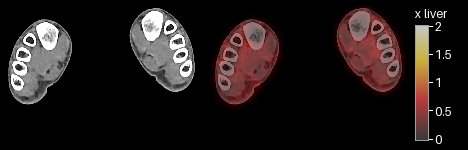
PET/CT with FDG, axial view; left: CT; right: fused PET/CT.
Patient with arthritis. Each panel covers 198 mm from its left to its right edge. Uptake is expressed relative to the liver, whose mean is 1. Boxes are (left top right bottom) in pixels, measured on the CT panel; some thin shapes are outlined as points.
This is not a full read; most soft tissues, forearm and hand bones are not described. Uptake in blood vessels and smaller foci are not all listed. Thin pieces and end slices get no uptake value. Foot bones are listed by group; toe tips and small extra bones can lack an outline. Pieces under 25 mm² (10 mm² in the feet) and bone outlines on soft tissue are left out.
The slice passes through the ankles or feet.
Outlined structures:
Left metatarsal bones: outline 150,11 158,11 165,19 172,20 184,37 192,60 189,75 180,73 169,35 160,32 153,41 145,36 142,19; mean uptake 0.1 times the liver's
Right metatarsal bones: outline 42,22 52,23 58,29 55,45 48,50 37,41 30,48 23,87 16,90 10,79 16,51 24,44 24,37; mean uptake 0.1 times the liver's